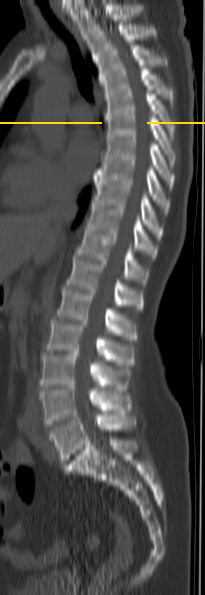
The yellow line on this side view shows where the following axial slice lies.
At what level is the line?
Level: T6.
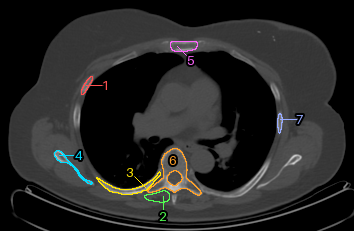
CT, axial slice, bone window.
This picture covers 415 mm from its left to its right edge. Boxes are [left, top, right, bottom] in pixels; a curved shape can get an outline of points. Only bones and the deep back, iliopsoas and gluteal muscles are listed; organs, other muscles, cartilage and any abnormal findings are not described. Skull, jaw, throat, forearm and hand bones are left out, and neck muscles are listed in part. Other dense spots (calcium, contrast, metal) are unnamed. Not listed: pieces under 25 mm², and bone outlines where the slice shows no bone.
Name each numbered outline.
1: right 4th rib
2: right deep back muscles
3: right 6th rib
4: right scapula
5: sternum
6: T6 vertebra
7: left 5th rib
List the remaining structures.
Part of T5: [172, 194, 176, 203]
Left 3rd rib: [237, 54, 253, 66]
Left 4th rib: [270, 83, 279, 100]
Left 6th rib: outline 268,160 269,163 261,177 241,195 223,197 210,194 200,188 202,186 207,190 226,194 235,192 246,185
Right 3rd rib: [113, 54, 131, 64]
Right 5th rib: [74, 105, 79, 129]
Left scapula: [257, 154, 301, 187]
Left deep back muscles: [178, 191, 203, 205]